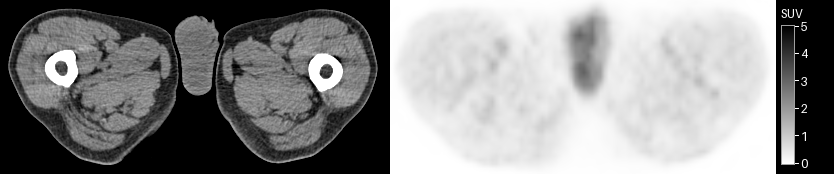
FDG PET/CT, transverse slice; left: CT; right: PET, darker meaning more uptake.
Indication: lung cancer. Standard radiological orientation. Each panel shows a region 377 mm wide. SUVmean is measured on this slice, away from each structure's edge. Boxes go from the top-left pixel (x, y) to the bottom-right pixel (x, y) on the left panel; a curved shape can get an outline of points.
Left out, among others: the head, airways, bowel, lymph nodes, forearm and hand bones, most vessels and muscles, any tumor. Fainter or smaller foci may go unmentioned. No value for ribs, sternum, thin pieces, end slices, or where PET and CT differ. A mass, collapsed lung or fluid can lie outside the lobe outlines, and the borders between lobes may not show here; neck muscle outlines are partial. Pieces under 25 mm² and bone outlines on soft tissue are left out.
Upper thighs.
Left gluteus maximus: (286, 120) to (319, 142). The right gluteus maximus is at (71, 120) to (114, 145), SUVmean 0.5. The left femur is at (308, 53) to (342, 91), SUVmean 0.6. The right femur is at (45, 50) to (77, 86), SUVmean 0.7.